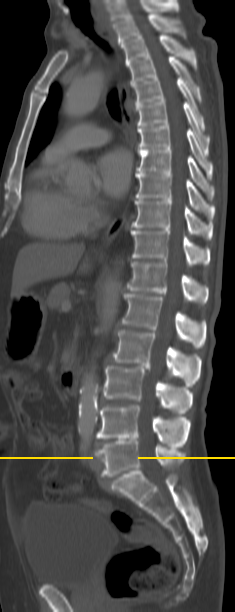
The yellow line on this side view shows where the following axial slice lies.
The line crosses the L5 vertebral body.
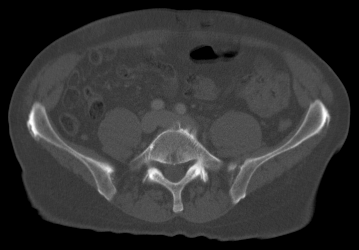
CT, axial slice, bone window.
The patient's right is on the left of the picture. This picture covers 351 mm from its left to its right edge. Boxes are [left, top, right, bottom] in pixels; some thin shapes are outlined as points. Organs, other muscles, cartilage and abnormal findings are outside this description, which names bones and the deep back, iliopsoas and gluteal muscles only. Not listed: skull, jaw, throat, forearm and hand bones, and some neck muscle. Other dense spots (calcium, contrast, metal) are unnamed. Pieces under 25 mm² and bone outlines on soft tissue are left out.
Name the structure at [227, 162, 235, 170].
Sacrum.
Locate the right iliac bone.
Outline 35,100 43,103 49,124 67,145 111,165 115,192 109,201 98,192 92,173 82,161 30,133 27,120.
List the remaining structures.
Right gluteus medius: outline 46,145 65,151 82,163 91,174 92,184 86,184 74,172 59,164 47,152
Right paraspinal muscles: [118, 182, 171, 219]
L5: outline 176,123 194,134 195,139 220,160 217,169 199,167 205,181 196,176 186,183 180,191 182,210 177,212 173,210 173,194 159,182 147,179 155,168 170,182 179,182 195,164 195,158 175,164 149,159 137,169 130,167 130,162 158,134 171,130
Left paraspinal muscles: [186, 187, 226, 221]
Right psoas muscle: [98, 110, 140, 156]
Left gluteus medius: outline 312,137 317,137 317,142 308,156 259,189 250,189 253,174 264,163 299,147
Left iliopsoas muscle: [209, 113, 266, 155]
Left iliac bone: outline 315,99 322,100 328,110 328,124 296,147 256,167 249,177 245,196 233,204 229,190 244,160 276,150 291,139 301,126 310,102
Right iliacus muscle: [70, 143, 97, 155]